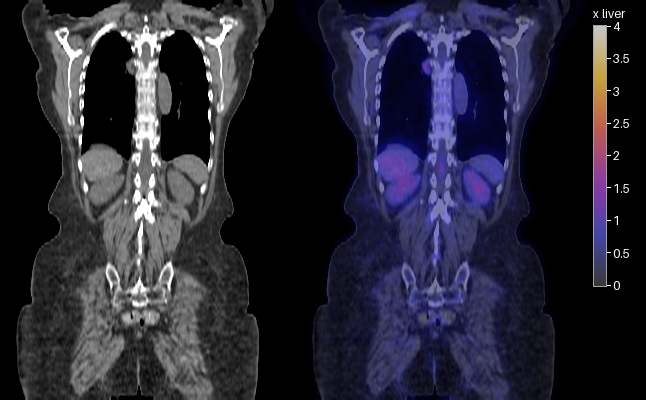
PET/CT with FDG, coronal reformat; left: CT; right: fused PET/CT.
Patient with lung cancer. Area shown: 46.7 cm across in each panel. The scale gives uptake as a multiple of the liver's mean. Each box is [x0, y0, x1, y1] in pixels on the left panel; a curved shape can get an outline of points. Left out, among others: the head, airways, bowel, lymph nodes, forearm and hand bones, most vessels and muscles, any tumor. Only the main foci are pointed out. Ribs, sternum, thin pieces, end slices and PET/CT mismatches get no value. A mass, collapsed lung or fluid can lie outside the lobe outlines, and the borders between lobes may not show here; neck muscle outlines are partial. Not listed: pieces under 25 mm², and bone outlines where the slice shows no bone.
The plane lies in the back part of the trunk.
The left kidney is at [168, 172, 194, 202], mean uptake 1.2 times the liver's. Right kidney, [89, 175, 123, 205], mean uptake 1.1 times the liver's. Liver [83, 147, 121, 180]: mean uptake on this slice 1.0 times the whole liver's mean. Left lower lobe [160, 37, 208, 161]: mean uptake 0.3 times the liver's. Right lower lobe [82, 56, 134, 158]: mean uptake 0.3 times the liver's. Left upper lobe at [171, 31, 197, 49]. The right upper lobe is at [87, 31, 131, 74], mean uptake 0.3 times the liver's. Spleen, [173, 153, 206, 183], mean uptake 0.8 times the liver's. Aorta, [158, 72, 171, 115], mean uptake 0.7 times the liver's. Left deep back muscles, [143, 209, 178, 283] and [149, 16, 164, 33], mean uptake 0.4 times the liver's. Right deep back muscles [104, 206, 137, 286] and [126, 16, 142, 33]: mean uptake 0.4 times the liver's. Left gluteus maximus [155, 272, 209, 396]: mean uptake 0.3 times the liver's. Right gluteus maximus [72, 269, 120, 393]: mean uptake 0.4 times the liver's. Left ilium [160, 262, 172, 286]: mean uptake 0.5 times the liver's. The right ilium is at [105, 262, 118, 286], mean uptake 0.5 times the liver's. Sacrum, [113, 278, 166, 305], mean uptake 0.5 times the liver's. Left scapula at outline 221,19 232,19 232,21 233,22 235,22 235,24 233,24 232,25 232,27 229,27 228,28 228,30 227,30 226,31 226,33 224,34 224,40 222,41 221,46 219,47 219,49 221,53 221,80 222,81 223,86 222,87 222,93 221,94 221,102 222,103 222,108 221,109 221,111 218,111 217,106 218,105 218,103 220,102 220,100 221,99 221,94 222,93 222,81 220,77 220,56 218,52 217,47 216,46 213,46 213,44 212,43 206,43 206,37 210,37 210,40 211,41 213,41 214,40 214,37 219,37 220,36 220,34 222,33 222,25 220,24. Right scapula, outline 61,28 66,28 68,31 66,43 69,44 70,49 81,50 80,55 76,55 71,62 69,69 69,108 73,124 68,121 68,69 70,59 60,43 59,37 56,36 56,31 60,31, mean uptake 0.5 times the liver's. Vertebrae (parts of 16 levels), [144, 16, 146, 21] and [143, 25, 148, 36] and [130, 31, 161, 43] and [136, 44, 140, 58] and [151, 44, 154, 58] and [137, 62, 154, 77] and [138, 75, 154, 90] and [138, 91, 155, 102] and [137, 103, 156, 118] and [137, 119, 156, 136] and [136, 134, 144, 149] and [148, 134, 156, 149] and [135, 153, 140, 165] and [151, 153, 156, 165] and [135, 172, 140, 186] and [149, 175, 154, 186] and [132, 191, 138, 202] and [135, 191, 160, 221] and [138, 194, 139, 199] and [151, 216, 153, 221] and [138, 222, 142, 240] and [138, 241, 141, 252] and [138, 259, 139, 265], mean uptake 0.8 times the liver's. Right ribs: outline 111,22 111,24 115,25 115,27 111,27 110,30 105,30 104,33 102,33 101,36 98,37 98,40 96,40 95,43 93,43 91,46 94,37 97,36 99,31 101,31 102,28 105,27 105,25 110,25 and [121, 31, 127, 36] and [132, 47, 135, 52] and [83, 56, 88, 68] and [135, 59, 137, 65] and [80, 72, 84, 80] and [79, 84, 83, 96] and [80, 100, 82, 108] and [81, 116, 83, 127] and [78, 134, 81, 146] and [78, 159, 80, 171] and [83, 184, 86, 193]. Left ribs: [163, 31, 173, 36] and [195, 37, 203, 49] and [156, 44, 160, 52] and [204, 56, 209, 65] and [155, 59, 156, 65] and [206, 72, 211, 83] and [209, 91, 212, 102] and [208, 109, 210, 121] and [210, 131, 213, 143] and [157, 137, 158, 143] and [208, 159, 211, 168] and [157, 159, 159, 165] and [201, 184, 205, 193].